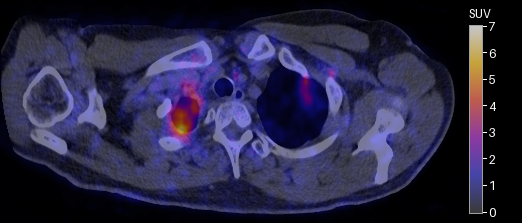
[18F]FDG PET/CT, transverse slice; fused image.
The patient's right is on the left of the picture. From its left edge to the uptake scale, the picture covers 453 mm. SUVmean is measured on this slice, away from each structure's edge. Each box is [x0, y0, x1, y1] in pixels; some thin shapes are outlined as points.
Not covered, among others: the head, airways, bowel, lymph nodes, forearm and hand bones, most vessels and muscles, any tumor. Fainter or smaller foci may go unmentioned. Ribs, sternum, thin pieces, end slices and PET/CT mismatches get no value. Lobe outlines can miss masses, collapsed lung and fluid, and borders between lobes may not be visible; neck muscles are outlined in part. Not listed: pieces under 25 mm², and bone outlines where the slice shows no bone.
The slice passes through the thoracic inlet.
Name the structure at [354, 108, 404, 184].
Left scapula, mean SUV 0.9.
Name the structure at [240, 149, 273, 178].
Left paraspinal muscles, mean SUV 0.7.
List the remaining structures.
Upper lobe of the right lung: [174, 98, 197, 130]; no mean, as the focus overlaps it
Right ribs: [158, 100, 170, 116] and [203, 111, 214, 124] and [160, 138, 182, 148]
Right scapula: [71, 91, 105, 129] and [32, 129, 67, 154]; mean SUV 0.7
Left ribs: [280, 49, 306, 77] and [326, 79, 340, 114] and outline 258,132 284,149 295,150 310,149 336,135 326,146 312,154 291,156 268,149
Upper lobe of the left lung: [258, 68, 327, 136]; mean SUV 0.5
Right clavicle: [148, 41, 212, 74]; mean SUV 1.4
Vertebrae (parts of two levels): [212, 102, 251, 178] and [243, 131, 251, 136] and [252, 140, 268, 156]; mean SUV 1.2
Right paraspinal muscles: [192, 145, 227, 173]; mean SUV 0.8
Right humerus: [23, 66, 73, 129]; mean SUV 0.5
Left clavicle: [248, 35, 274, 59]; mean SUV 1.2
Lower lobe of the left lung: [269, 132, 311, 147]
There is a focus of increased uptake at the edge of the upper lobe of the right lung (SUV up to 6.4 here), at [170, 107, 191, 137]. Focal uptake at the edge of the upper lobe of the right lung, at [188, 86, 200, 114]: SUV up to 4.1 here.